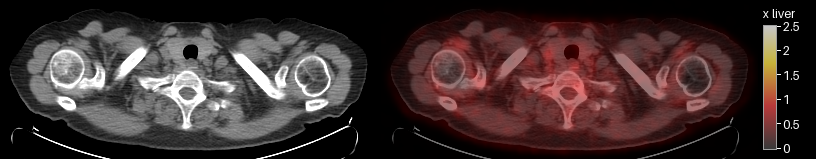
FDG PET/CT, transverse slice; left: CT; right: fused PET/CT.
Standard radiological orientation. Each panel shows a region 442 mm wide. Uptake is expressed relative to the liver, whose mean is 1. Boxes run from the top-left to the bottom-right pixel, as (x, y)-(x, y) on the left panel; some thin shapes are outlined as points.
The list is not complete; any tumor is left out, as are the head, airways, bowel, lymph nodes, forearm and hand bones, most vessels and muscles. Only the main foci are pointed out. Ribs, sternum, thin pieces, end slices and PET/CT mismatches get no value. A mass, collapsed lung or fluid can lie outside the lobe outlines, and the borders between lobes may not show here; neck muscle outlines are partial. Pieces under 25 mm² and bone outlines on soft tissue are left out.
Lower neck and top of the chest.
[{"structure": "left thyroid lobe", "location": "(188, 39)-(210, 60)"}, {"structure": "right thyroid lobe", "location": "(168, 39)-(187, 62)", "uptake": "mean uptake 0.4 times the liver's"}, {"structure": "left deep back muscles", "location": "(192, 105)-(214, 125)", "uptake": "mean uptake 0.4 times the liver's"}, {"structure": "right deep back muscles", "location": "(155, 100)-(179, 121)", "uptake": "mean uptake 0.4 times the liver's"}, {"structure": "left clavicle", "location": "outline (236, 55) (244, 56) (277, 88) (289, 93) (283, 98) (271, 96) (238, 62)"}, {"structure": "right clavicle", "location": "(118, 48)-(144, 76)"}, {"structure": "left humerus", "location": "(295, 56)-(330, 97)", "uptake": "mean uptake 0.1 times the liver's"}, {"structure": "right humerus", "location": "(50, 49)-(84, 88)", "uptake": "mean uptake 0.2 times the liver's"}, {"structure": "left scapula", "location": "(275, 67)-(296, 92) and (306, 97)-(326, 110)"}, {"structure": "right scapula", "location": "(76, 67)-(104, 89) and (57, 96)-(74, 109)", "uptake": "mean uptake 0.5 times the liver's"}, {"structure": "vertebrae (parts of two levels)", "location": "outline (184, 71) (192, 72) (198, 77) (205, 97) (190, 112) (190, 125) (186, 128) (182, 127) (183, 113) (177, 102) (157, 91) (171, 86) and (208, 102)-(218, 110)", "uptake": "mean uptake 0.7 times the liver's"}, {"structure": "right rib", "location": "(135, 74)-(174, 89)"}, {"structure": "left ribs", "location": "(202, 79)-(233, 92) and (218, 100)-(228, 106)"}]